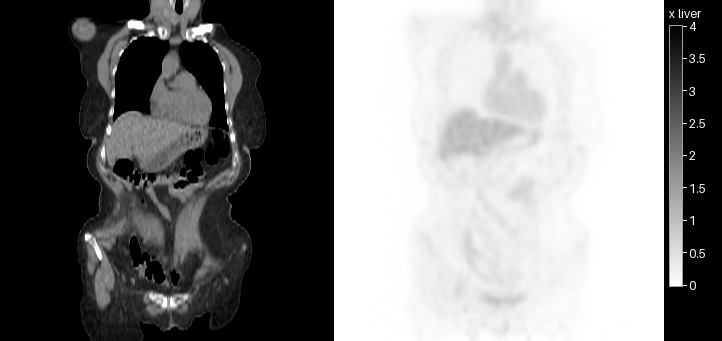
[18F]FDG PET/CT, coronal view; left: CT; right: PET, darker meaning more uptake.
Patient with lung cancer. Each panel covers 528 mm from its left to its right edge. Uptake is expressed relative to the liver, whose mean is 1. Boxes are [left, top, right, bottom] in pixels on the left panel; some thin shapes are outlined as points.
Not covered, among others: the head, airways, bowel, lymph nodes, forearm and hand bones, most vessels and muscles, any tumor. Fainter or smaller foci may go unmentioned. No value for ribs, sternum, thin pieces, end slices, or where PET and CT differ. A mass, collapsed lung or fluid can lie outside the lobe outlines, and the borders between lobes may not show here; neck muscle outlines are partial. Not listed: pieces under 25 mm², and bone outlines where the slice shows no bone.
The plane lies in the front part of the trunk.
Liver [106, 109, 192, 165]: here 1.0 times the whole liver's mean. Middle lobe of the right lung, [114, 72, 157, 118], about 0.2 x liver. Upper lobe of the left lung, [180, 41, 226, 127], about 0.2 x liver. Upper lobe of the right lung [117, 38, 168, 74]: about 0.2 x liver. The stomach with its contents is at [139, 128, 207, 171], about 0.5 x liver. Left lobe of the thyroid: [181, 9, 187, 21]. Right lobe of the thyroid at [172, 13, 179, 24]. The heart muscle is at [183, 91, 212, 124]. The right atrium is at [149, 78, 166, 112], about 0.7 x liver. Left ventricle [190, 94, 207, 121]: about 0.7 x liver. Right ventricle [161, 75, 196, 124]: about 0.7 x liver. Aorta [161, 53, 177, 80]: about 0.7 x liver. The pulmonary artery is at [180, 72, 191, 77]. Right gluteus minimus at [92, 250, 93, 256]. The right iliopsoas muscle is at [101, 253, 114, 287]. Left pubic bone near the pubic tubercle: [170, 297, 185, 306]. Right iliac bone: outline 85,235 91,235 91,237 94,238 94,240 96,241 97,246 99,247 100,259 98,259 97,253 95,252 92,244 89,243 88,240 85,240. Right pubic bone near the pubic tubercle: [149, 294, 166, 306]. The left clavicle is at [186, 25, 211, 40]. The right clavicle is at [129, 22, 141, 27] and [159, 28, 165, 37]. The right ribs are at [145, 28, 152, 40] and [130, 34, 135, 43] and [120, 47, 124, 55] and [113, 66, 116, 74] and [111, 91, 114, 96] and [110, 106, 113, 115] and [107, 125, 110, 134] and [101, 147, 104, 159]. The left ribs are at [215, 50, 218, 55] and [222, 63, 224, 68] and [224, 84, 225, 93] and [225, 103, 227, 108] and [227, 119, 231, 127] and [230, 135, 234, 140] and [233, 153, 237, 162].